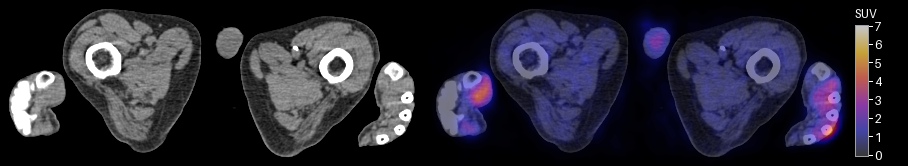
PET/CT with FDG, axial view; left: CT; right: fused PET/CT.
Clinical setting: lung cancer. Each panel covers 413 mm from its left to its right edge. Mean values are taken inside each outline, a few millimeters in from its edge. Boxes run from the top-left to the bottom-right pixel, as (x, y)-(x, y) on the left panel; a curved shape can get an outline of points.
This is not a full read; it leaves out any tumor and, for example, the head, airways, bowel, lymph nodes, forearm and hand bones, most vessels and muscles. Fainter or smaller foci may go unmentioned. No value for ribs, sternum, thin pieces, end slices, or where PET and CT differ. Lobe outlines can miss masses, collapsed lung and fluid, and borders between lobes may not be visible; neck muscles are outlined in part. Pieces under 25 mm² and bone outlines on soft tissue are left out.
Level of the upper thighs, below the pelvic bones.
Outlined structures:
- Left gluteus maximus: (310, 102)-(329, 122)
- Right gluteus maximus: (106, 93)-(145, 135); mean SUV 0.8
- Left femur: (319, 48)-(352, 83); mean SUV 0.6
- Right femur: (85, 42)-(120, 78); mean SUV 0.7
There is a focus of increased uptake in or next to an elbow, forearm or hand (SUV up to 4.9 here), at (399, 127)-(407, 134). Focal uptake in or next to an elbow, forearm or hand, at (48, 88)-(59, 99): SUV up to 4.5 here.